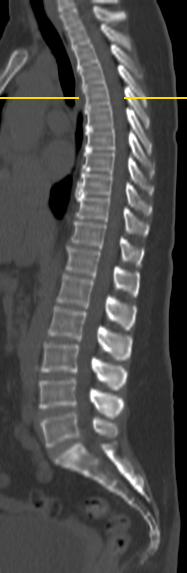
The yellow line on this side view shows where the following axial slice lies.
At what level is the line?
The line runs through the body of T5.
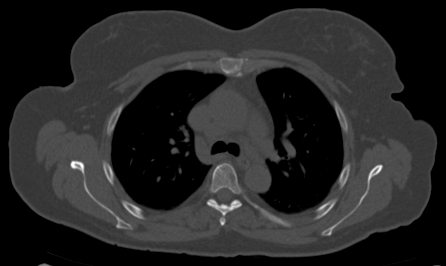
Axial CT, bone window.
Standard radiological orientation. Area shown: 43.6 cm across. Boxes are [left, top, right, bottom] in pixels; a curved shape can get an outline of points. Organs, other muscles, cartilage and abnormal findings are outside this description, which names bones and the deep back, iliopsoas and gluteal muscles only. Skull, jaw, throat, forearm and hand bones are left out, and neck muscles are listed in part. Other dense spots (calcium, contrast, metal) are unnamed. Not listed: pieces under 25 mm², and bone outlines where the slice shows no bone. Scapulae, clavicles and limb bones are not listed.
Part of T4: [219, 217, 224, 224]. T5: [211, 164, 240, 193] and [207, 199, 241, 213]. Left rib 3 at [335, 102, 346, 132]. Left rib 4 at [339, 165, 349, 189]. Left rib 5: [315, 199, 335, 220]. Left rib 6 at [252, 203, 283, 223]. Right rib 3: [107, 107, 121, 135]. Right rib 4: [104, 162, 113, 186]. The right rib 5 is at [122, 202, 144, 218]. Sternum at [219, 57, 246, 76]. Left paraspinal muscles: [228, 208, 261, 229]. Right paraspinal muscles at [185, 207, 218, 229].